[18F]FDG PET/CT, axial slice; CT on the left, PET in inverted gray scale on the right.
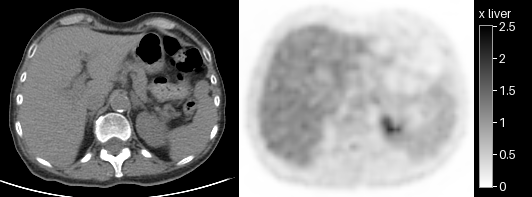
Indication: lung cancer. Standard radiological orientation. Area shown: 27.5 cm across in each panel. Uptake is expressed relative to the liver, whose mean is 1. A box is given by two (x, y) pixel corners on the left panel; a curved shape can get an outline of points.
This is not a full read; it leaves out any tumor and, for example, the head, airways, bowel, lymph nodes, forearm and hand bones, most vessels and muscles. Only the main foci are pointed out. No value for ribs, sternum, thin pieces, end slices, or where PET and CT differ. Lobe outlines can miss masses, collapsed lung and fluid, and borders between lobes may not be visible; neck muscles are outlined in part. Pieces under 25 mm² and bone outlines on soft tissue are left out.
Abdominal level.
Left adrenal: (134, 96)-(144, 106). The right adrenal is at (86, 111)-(94, 121). Left kidney (136, 111)-(166, 146): about 1.4 x liver. The liver is at (21, 27)-(142, 165), mean uptake on this slice 1.1 times the whole liver's mean. Pancreas at (123, 63)-(147, 100) and (155, 105)-(177, 117). Spleen (167, 95)-(215, 159): about 0.7 x liver. Stomach with its contents (132, 32)-(163, 72): about 0.5 x liver. Aorta (109, 93)-(129, 110): about 0.8 x liver. The IVC is at (86, 93)-(104, 109), about 0.8 x liver. Portal or splenic vein: (71, 75)-(84, 92). Left paraspinal muscles (124, 156)-(164, 175): about 0.3 x liver. The right paraspinal muscles are at (69, 161)-(112, 178), about 0.4 x liver. Vertebrae (parts of two levels): (96, 113)-(129, 138) and (97, 134)-(107, 141) and (123, 148)-(129, 154) and (101, 150)-(105, 156) and (102, 152)-(128, 176). Right ribs at (28, 46)-(35, 57) and (21, 73)-(25, 81) and (17, 95)-(21, 104) and (16, 122)-(21, 135) and (82, 153)-(91, 161) and (37, 159)-(50, 166). The left ribs are at (203, 50)-(210, 60) and (211, 76)-(216, 83) and (215, 96)-(219, 105) and (211, 127)-(217, 137) and (140, 149)-(150, 156) and (178, 156)-(192, 164).